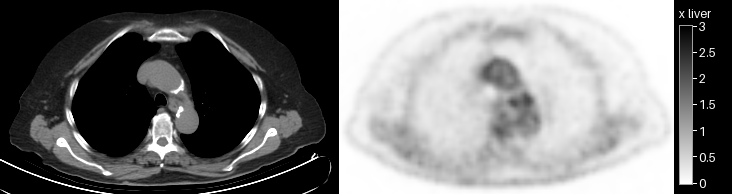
[18F]FDG PET/CT, transverse slice; left: CT; right: PET, darker meaning more uptake.
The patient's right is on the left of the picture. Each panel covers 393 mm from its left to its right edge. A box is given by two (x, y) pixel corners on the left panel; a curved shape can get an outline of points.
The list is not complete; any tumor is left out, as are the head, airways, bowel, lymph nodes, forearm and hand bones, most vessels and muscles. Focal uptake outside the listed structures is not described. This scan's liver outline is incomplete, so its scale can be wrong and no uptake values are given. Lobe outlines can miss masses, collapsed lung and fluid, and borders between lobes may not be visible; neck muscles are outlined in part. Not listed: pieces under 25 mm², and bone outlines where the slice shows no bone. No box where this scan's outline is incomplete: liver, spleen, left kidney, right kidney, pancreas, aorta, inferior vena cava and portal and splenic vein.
The slice passes through the chest.
[{"structure": "lower lobe of the left lung", "location": "(181, 134)-(228, 156)"}, {"structure": "upper lobe of the left lung", "location": "(178, 33)-(259, 149)"}, {"structure": "upper lobe of the right lung", "location": "(73, 34)-(156, 155)"}, {"structure": "left paraspinal muscles", "location": "(165, 152)-(186, 166)"}, {"structure": "right paraspinal muscles", "location": "(137, 152)-(158, 166)"}, {"structure": "left scapula", "location": "(227, 128)-(275, 169)"}, {"structure": "right scapula", "location": "outline (59, 138) (65, 139) (76, 156) (99, 165) (110, 173) (105, 174) (97, 166) (88, 164) (75, 157) (65, 146) (60, 146) (57, 143)"}, {"structure": "sternum", "location": "(150, 28)-(184, 40)"}, {"structure": "vertebrae (parts of two levels)", "location": "(157, 114)-(167, 118) and (144, 118)-(182, 157)"}, {"structure": "right ribs", "location": "(107, 32)-(122, 46) and (70, 81)-(77, 96) and (67, 110)-(73, 125) and (74, 133)-(88, 150)"}, {"structure": "left ribs", "location": "(209, 29)-(227, 49) and (253, 75)-(261, 89) and (259, 103)-(265, 117) and (241, 128)-(255, 147)"}]